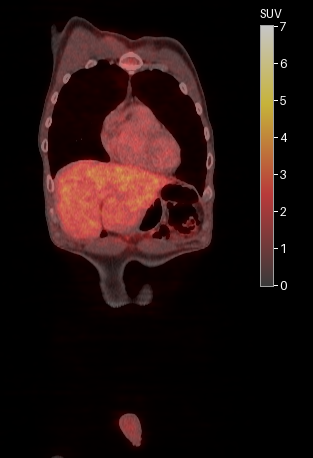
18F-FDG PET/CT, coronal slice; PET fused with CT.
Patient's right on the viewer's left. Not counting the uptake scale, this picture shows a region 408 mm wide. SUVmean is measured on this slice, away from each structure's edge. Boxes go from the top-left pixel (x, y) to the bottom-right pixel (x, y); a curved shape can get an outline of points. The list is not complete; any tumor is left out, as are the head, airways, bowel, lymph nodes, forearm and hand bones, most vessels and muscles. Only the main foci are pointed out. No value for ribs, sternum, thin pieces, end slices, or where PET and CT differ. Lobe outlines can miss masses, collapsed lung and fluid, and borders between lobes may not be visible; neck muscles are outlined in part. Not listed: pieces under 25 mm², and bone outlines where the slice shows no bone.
The plane lies in the front part of the trunk.
Liver (54, 160) to (168, 237): SUVmean about 2.7. Left lower lobe at (187, 178) to (203, 192). Right lower lobe at (51, 167) to (58, 175). Right middle lobe (48, 98) to (113, 166): SUVmean about 0.4. Left upper lobe (131, 71) to (206, 179): SUVmean about 0.4. The right upper lobe is at (59, 62) to (126, 106), SUVmean about 0.4. Stomach (133, 195) to (164, 232): SUVmean about 0.4. The myocardium is at (147, 128) to (181, 170), SUVmean about 1.4. Right atrium (100, 111) to (118, 149): SUVmean about 1.4. The left ventricle is at (155, 135) to (177, 166), SUVmean about 1.8. Right ventricle, (113, 103) to (161, 170), SUVmean about 1.7. Portal and splenic vein: (102, 191) to (107, 196). The sternum is at (119, 53) to (141, 72). Right ribs: (85, 60) to (95, 68) and (64, 75) to (69, 83) and (51, 92) to (56, 104) and (45, 118) to (50, 127) and (42, 141) to (47, 151) and (46, 175) to (53, 189). The left ribs are at (179, 83) to (186, 95) and (195, 103) to (201, 113) and (204, 128) to (208, 140) and (207, 154) to (212, 168) and (204, 186) to (211, 196).